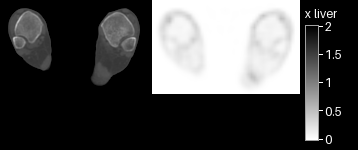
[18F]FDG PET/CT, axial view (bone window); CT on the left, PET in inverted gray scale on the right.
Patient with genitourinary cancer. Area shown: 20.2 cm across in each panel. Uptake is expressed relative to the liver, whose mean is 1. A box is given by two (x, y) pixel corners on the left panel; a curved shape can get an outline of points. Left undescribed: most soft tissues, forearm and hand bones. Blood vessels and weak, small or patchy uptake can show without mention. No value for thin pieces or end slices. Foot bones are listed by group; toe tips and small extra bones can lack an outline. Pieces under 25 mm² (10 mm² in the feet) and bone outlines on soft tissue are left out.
Lower legs.
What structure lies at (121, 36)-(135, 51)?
Left fibula, about 0.1 x liver.
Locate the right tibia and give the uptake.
At (14, 11)-(42, 42); about 0.1 x liver.
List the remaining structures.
Right fibula: (13, 36)-(25, 48); about 0.1 x liver
Left tibia: (101, 12)-(133, 46); about 0.1 x liver